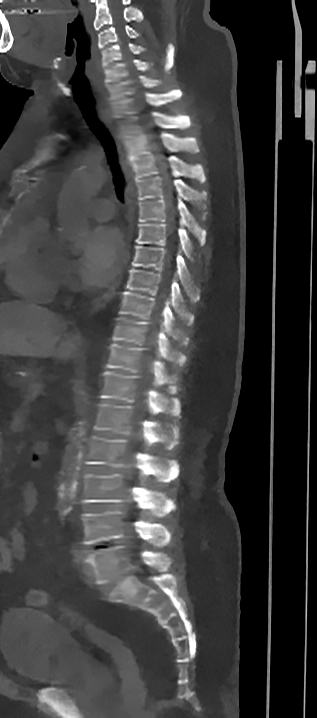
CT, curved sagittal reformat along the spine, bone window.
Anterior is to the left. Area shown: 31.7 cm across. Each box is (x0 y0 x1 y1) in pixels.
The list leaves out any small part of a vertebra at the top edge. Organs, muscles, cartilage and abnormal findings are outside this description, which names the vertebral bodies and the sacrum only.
Vertebral levels from the top down:
- C2: (94 0 112 27) (cut by the top edge)
- C3: (99 28 117 41)
- C4: (103 44 120 59)
- C5: (106 62 125 79)
- C6: (110 80 132 95)
- C7: (113 98 135 114)
- T1: (122 114 139 131)
- T2: (129 135 149 155)
- T3: (133 155 156 173)
- T4: (138 176 162 196)
- T5: (140 199 165 219)
- T6: (139 222 165 241)
- T7: (135 246 164 267)
- T8: (129 268 161 291)
- T9: (123 292 153 315)
- T10: (113 316 147 341)
- T11: (109 344 139 369)
- T12: (103 372 135 399)
- L1: (96 402 131 431)
- L2: (88 436 125 465)
- L3: (84 474 120 501)
- L4: (84 510 122 541)
- L5: (89 546 129 581)
- Sacrum and coccyx: (106 574 198 703)